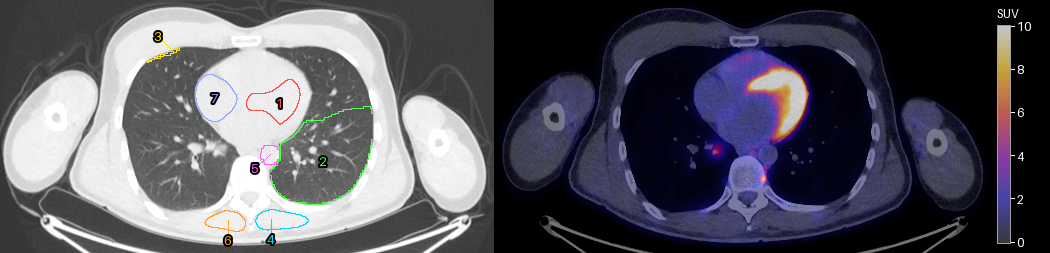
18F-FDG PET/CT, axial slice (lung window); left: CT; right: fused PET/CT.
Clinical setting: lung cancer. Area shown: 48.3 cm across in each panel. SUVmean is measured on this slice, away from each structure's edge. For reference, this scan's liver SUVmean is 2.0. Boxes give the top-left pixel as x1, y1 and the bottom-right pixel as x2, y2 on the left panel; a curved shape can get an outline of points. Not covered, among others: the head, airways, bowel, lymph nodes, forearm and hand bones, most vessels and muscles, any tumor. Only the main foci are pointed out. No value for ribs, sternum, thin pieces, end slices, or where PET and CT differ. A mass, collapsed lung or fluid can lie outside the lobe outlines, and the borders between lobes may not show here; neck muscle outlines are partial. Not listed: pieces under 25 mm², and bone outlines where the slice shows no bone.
Thoracic level.
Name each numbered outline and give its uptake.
1: left ventricle, SUVmean 4.7, well above the liver
2: left lower lobe, SUVmean 0.4, well below the liver
3: right upper lobe
4: left deep back muscles, SUVmean 0.7
5: aorta, SUVmean 1.3, below the liver
6: right deep back muscles, SUVmean 0.8
7: right atrium, SUVmean 1.4, below the liver
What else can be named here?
Right lower lobe: x1=124 y1=122 x2=237 y2=212; SUVmean 0.5, well below the liver
Right middle lobe: x1=123 y1=46 x2=237 y2=130; SUVmean 0.3, well below the liver
Left upper lobe: x1=266 y1=46 x2=371 y2=121; SUVmean 0.3, well below the liver
Myocardium: outline 287,68 304,76 311,98 300,122 283,130 280,125 294,113 300,100 298,84 287,78 271,90 250,91; above SUV 10, the top of the scale
Left atrium: x1=221 y1=111 x2=279 y2=145; SUVmean 1.4, below the liver
Right ventricle: x1=224 y1=52 x2=287 y2=94; SUVmean 2.7, above the liver
Left humerus: x1=428 y1=129 x2=448 y2=154; SUVmean 0.3
Right humerus: x1=45 y1=102 x2=66 y2=130; SUVmean 0.3
Sternum: x1=232 y1=36 x2=260 y2=46
Vertebrae (parts of two levels): outline 245,157 256,159 262,165 266,176 263,185 262,179 254,167 241,165 232,173 234,164 and x1=247 y1=188 x2=268 y2=204 and x1=231 y1=196 x2=243 y2=204 and x1=230 y1=203 x2=267 y2=220
Right ribs: x1=127 y1=62 x2=142 y2=82 and x1=115 y1=109 x2=121 y2=127 and x1=122 y1=143 x2=127 y2=160 and x1=128 y1=172 x2=137 y2=194 and x1=210 y1=187 x2=232 y2=209 and x1=146 y1=204 x2=166 y2=219
Left ribs: x1=341 y1=52 x2=357 y2=65 and x1=370 y1=92 x2=377 y2=109 and x1=374 y1=125 x2=380 y2=140 and x1=368 y1=151 x2=375 y2=168 and x1=350 y1=178 x2=366 y2=199 and outline 268,186 289,202 322,208 318,208 318,210 285,208 269,197 266,191
A focus of increased uptake lies in the chest, left of the midline, next to the left lower lobe and the spine, at x1=261 y1=168 x2=270 y2=183; peak SUV 7.6 in this picture. There is a focus of increased uptake in the right lung field, in or next to the right lower lobe (peak SUV 5.1 in this picture), at x1=212 y1=145 x2=224 y2=157. At the edge of a vertebra, degenerative change or muscle can take up FDG; infection, inflammation or a tumor can look the same.